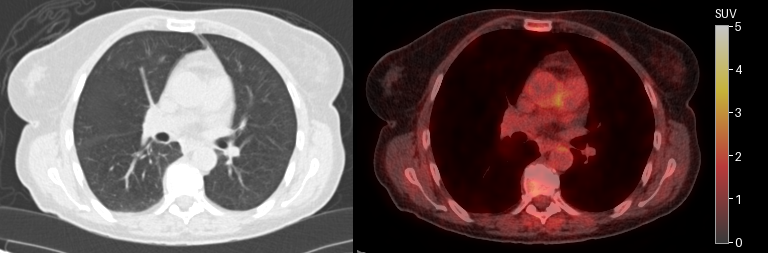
FDG PET/CT, transverse slice (lung window); CT on the left, PET fused with CT on the right.
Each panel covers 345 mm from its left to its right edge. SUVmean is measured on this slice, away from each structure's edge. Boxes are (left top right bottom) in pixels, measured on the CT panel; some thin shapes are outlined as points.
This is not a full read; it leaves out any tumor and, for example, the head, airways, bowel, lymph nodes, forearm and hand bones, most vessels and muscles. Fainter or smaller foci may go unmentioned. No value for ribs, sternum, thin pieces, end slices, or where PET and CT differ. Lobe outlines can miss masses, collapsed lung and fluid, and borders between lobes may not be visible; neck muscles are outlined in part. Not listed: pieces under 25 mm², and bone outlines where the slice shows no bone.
Chest.
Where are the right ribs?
At (73 75 85 100) and (66 131 72 148) and (73 165 82 185) and (155 195 170 213) and (92 202 116 221).
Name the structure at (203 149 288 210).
Left lower lobe, SUVmean 0.4.
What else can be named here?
Right middle lobe: (113 106 145 134)
Sternum: (167 19 194 31)
Right scapula: (48 168 89 209)
Aorta: (170 72 203 107) and (192 146 216 170); SUVmean 1.6
Right lower lobe: (76 134 182 211); SUVmean 0.4
Left scapula: (282 159 318 205)
Vertebrae (parts of two levels): (167 165 200 201) and (190 203 200 210) and (169 208 202 222)
Left upper lobe: (203 34 296 162); SUVmean 0.3
Left ribs: (287 85 299 107) and (297 132 303 150) and (284 165 294 185) and (199 193 223 215) and (253 202 273 217)
Right deep back muscles: (147 215 182 231); SUVmean 1.3
Right upper lobe: (73 31 205 148); SUVmean 0.3
Left deep back muscles: (192 215 228 230); SUVmean 1.3
Pulmonary artery: (203 75 229 111) and (146 117 185 133) and (230 148 237 154); SUVmean 1.6